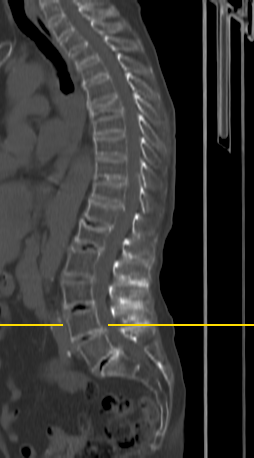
The yellow line on this side view shows where the following axial slice lies.
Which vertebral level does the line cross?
The slice is at L4.
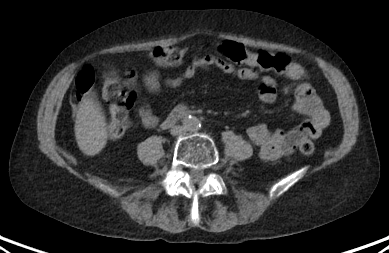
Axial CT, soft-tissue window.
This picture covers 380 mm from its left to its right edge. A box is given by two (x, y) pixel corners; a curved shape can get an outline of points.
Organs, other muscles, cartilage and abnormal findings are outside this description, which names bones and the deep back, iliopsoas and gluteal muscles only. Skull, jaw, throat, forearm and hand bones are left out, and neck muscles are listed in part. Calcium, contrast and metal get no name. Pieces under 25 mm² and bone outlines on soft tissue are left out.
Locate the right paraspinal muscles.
At (123, 189)-(188, 231).
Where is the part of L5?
At (164, 174)-(182, 194) and (209, 175)-(224, 192) and (192, 196)-(198, 223).
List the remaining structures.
L4: (173, 134)-(217, 168) and (173, 174)-(191, 196) and (200, 180)-(219, 195)
Left iliac bone: outline (303, 168) (306, 170) (301, 177) (280, 194) (270, 197) (270, 190) (275, 184)
Left paraspinal muscles: (203, 194)-(264, 230)
Right psoas muscle: (138, 136)-(164, 166)
Left psoas muscle: (223, 133)-(250, 161)